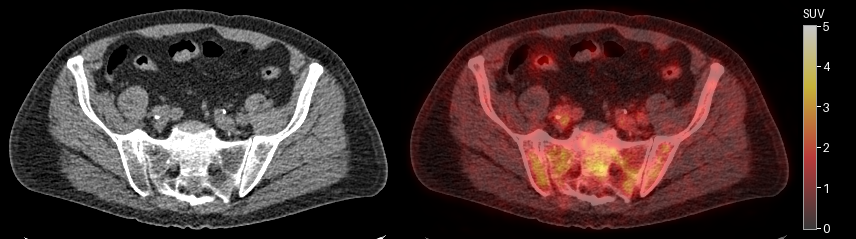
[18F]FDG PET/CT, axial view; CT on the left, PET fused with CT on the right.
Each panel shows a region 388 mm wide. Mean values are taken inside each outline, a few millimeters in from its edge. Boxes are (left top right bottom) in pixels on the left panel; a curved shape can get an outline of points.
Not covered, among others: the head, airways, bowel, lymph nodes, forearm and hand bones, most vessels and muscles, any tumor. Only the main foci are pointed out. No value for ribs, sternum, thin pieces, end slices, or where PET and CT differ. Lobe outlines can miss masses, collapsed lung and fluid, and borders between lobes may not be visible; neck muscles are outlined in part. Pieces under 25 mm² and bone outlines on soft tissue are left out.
The slice passes through the pelvis.
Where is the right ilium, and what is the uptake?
Outline 77,55 82,57 82,70 94,113 119,134 138,131 136,142 148,183 148,194 144,196 129,182 115,141 80,105 79,89 68,67 69,58; SUVmean 1.9.
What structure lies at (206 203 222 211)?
Left deep back muscles.
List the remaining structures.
Right iliac vein: (156 108 168 127)
Left gluteus maximus: outline 329,160 344,163 341,176 332,182 283,197 256,210 243,210 242,206 252,195 274,181; SUVmean 0.7
Left gluteus medius: outline 333,88 338,89 342,98 341,148 336,153 305,160 281,173 268,174 272,161 316,127 323,104; SUVmean 0.8
Right gluteus maximus: (59 152 138 205); SUVmean 0.7
Right gluteus medius: outline 54,89 65,92 79,120 118,154 121,163 118,170 103,167 52,134 49,98; SUVmean 0.8
Left ilium: outline 313,63 318,63 322,71 313,86 304,120 279,141 258,182 240,196 243,169 251,150 249,141 256,135 275,134 289,122 305,90 309,64; SUVmean 1.8
Right gluteus minimus: outline 68,75 73,78 79,107 94,124 94,127 83,122 75,114 69,93
Left iliac artery: (237 114 247 125)
Sacrum: (137 128 250 205); SUVmean 2.1
Left gluteus minimus: outline 320,77 330,83 330,90 315,123 298,139 283,144 283,140 305,120 314,86; SUVmean 0.8
Left iliopsoas: (243 69 307 134); SUVmean 0.8
Right iliac artery: (152 106 164 117)
Left iliac vein: (216 115 236 131); SUVmean 1.7
Right deep back muscles: (157 195 185 210); SUVmean 1.0
Right iliopsoas: (88 81 148 131); SUVmean 0.8